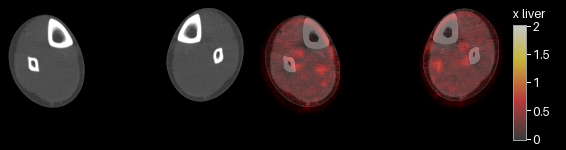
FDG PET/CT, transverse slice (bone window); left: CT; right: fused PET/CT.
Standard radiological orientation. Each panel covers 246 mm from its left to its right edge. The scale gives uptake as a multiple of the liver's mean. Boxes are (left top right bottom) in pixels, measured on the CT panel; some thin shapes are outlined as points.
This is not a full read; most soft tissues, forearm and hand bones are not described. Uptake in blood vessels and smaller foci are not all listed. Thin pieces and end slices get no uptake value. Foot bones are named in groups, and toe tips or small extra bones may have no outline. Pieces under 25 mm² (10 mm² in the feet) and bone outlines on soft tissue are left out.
Lower legs.
Structures:
- Left fibula: (212 47 223 64)
- Right fibula: (27 56 39 72)
- Left tibia: (177 13 201 45); about 0.1 x liver
- Right tibia: (46 18 72 49); about 0.1 x liver